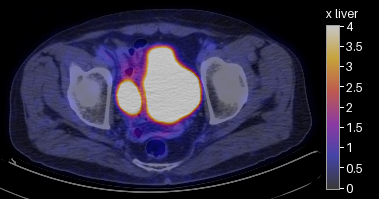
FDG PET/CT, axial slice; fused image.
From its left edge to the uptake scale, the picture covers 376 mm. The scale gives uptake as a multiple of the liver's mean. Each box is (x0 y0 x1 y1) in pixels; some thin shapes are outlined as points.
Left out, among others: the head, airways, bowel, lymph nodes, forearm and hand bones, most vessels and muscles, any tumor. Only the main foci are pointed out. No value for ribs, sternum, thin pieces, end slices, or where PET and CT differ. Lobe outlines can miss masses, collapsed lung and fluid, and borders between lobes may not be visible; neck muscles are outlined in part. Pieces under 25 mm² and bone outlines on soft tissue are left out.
Pelvis.
Outlined structures:
Urinary bladder: (117 45 198 118); peak over 4 x liver, where the scale ends
Left external iliac or femoral artery: (206 44 215 51)
Right external iliac or femoral artery: (97 50 105 57)
Left external iliac or femoral vein: (198 51 207 61)
Right external iliac or femoral vein: (104 56 112 66)
Left gluteus maximus: outline 283,116 290,120 289,131 284,137 239,153 203,170 183,170 190,160 209,146; mean uptake 0.3 times the liver's
Right gluteus maximus: outline 32,125 100,145 130,163 136,172 128,173 46,152 32,140; mean uptake 0.3 times the liver's
Left gluteus medius: (260 65 290 120); mean uptake 0.3 times the liver's
Right gluteus medius: (22 70 51 126); mean uptake 0.3 times the liver's
Left gluteus minimus: outline 264,60 269,61 272,69 269,92 255,111 241,117 257,87; mean uptake 0.3 times the liver's
Right gluteus minimus: (44 66 76 120); mean uptake 0.4 times the liver's
Left iliopsoas: (214 39 255 60); mean uptake 0.3 times the liver's
Right iliopsoas: (56 46 103 69); mean uptake 0.5 times the liver's
Left ilium and acetabulum: (201 57 247 123); mean uptake 0.2 times the liver's
Right ilium and acetabulum: (67 64 111 128); mean uptake 0.2 times the liver's
Coccyx or lowest sacrum: (133 159 180 171)
Left femur: (224 80 233 88)